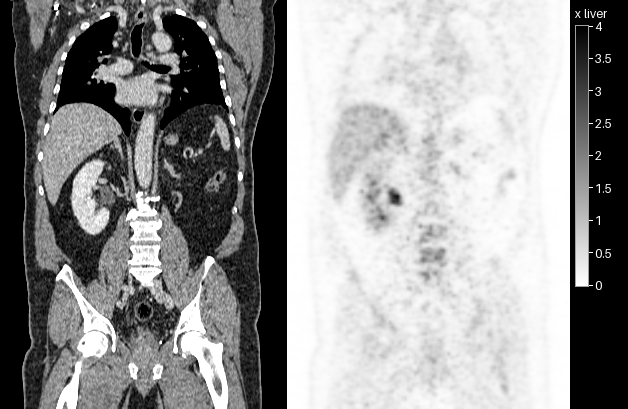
[18F]FDG PET/CT, coronal view; left: CT; right: PET, darker meaning more uptake.
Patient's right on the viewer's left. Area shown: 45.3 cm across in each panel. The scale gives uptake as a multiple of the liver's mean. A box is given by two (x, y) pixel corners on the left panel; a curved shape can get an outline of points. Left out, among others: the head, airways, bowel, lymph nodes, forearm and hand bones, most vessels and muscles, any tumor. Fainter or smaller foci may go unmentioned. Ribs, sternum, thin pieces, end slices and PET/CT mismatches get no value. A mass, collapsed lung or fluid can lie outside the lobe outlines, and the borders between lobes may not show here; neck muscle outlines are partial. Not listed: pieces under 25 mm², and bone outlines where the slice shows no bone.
The plane lies in the middle of the trunk.
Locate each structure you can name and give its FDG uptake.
The left adrenal is at outline (163, 158) (166, 159) (170, 165) (172, 165) (174, 172) (178, 174) (179, 177) (174, 177) (168, 172) (168, 169) (163, 166). Right adrenal at (110, 137)-(122, 158). Right kidney, (71, 159)-(108, 234), about 1.1 x liver. The liver is at (41, 103)-(122, 203), here 1.0 times the whole liver's mean. The lower lobe of the left lung is at (161, 83)-(226, 127), about 0.2 x liver. The lower lobe of the right lung is at outline (110, 84) (114, 86) (113, 102) (121, 109) (127, 109) (129, 122) (127, 134) (111, 113) (92, 102) (67, 102) (59, 106) (55, 112) (57, 96) (60, 94) (71, 90) (106, 90), about 0.2 x liver. The middle lobe of the right lung is at (60, 73)-(109, 93), about 0.3 x liver. Upper lobe of the left lung (163, 15)-(220, 89): about 0.2 x liver. The upper lobe of the right lung is at (62, 17)-(115, 78), about 0.2 x liver. Spleen: (213, 116)-(230, 149). Stomach with its contents (163, 133)-(178, 143): about 0.9 x liver. Left atrium (118, 77)-(155, 104): about 0.6 x liver. Aorta, (134, 114)-(155, 187) and (151, 34)-(170, 52), about 0.8 x liver. Left iliac artery: (165, 295)-(173, 307). Right iliac artery: (116, 300)-(120, 307) and (121, 285)-(125, 290). The left iliac vein is at outline (152, 280) (160, 281) (169, 309) (160, 297) (152, 294) (149, 288) (153, 284), about 0.6 x liver. Right iliac vein at outline (128, 276) (130, 276) (131, 278) (131, 284) (127, 291) (126, 299) (122, 307) (120, 307) (121, 300) (123, 299) (123, 295) (125, 292). Portal or splenic vein at (198, 148)-(202, 153). Pulmonary artery (107, 58)-(131, 74) and (157, 54)-(176, 67): about 0.7 x liver. Left gluteus medius, (206, 265)-(236, 337), about 0.3 x liver. The right gluteus medius is at (48, 283)-(68, 335), about 0.3 x liver. Left gluteus minimus (200, 298)-(217, 339): about 0.4 x liver. Right gluteus minimus (67, 293)-(80, 329): about 0.3 x liver. Left iliopsoas muscle (159, 206)-(199, 307): about 0.4 x liver. Right iliopsoas muscle, (76, 216)-(129, 316), about 0.3 x liver. Left iliac bone and acetabulum outline (207, 257) (211, 257) (212, 259) (214, 259) (214, 262) (209, 268) (208, 275) (205, 279) (200, 281) (200, 292) (198, 296) (198, 314) (204, 333) (202, 335) (187, 333) (183, 337) (180, 337) (176, 341) (176, 352) (173, 352) (174, 336) (177, 325) (180, 322) (182, 310) (198, 290) (199, 281) (201, 279): about 0.6 x liver. Left pubis (152, 364)-(162, 378): about 0.7 x liver. The right iliac bone and acetabulum are at outline (63, 265) (69, 266) (73, 282) (79, 292) (112, 326) (115, 336) (113, 352) (108, 339) (104, 339) (98, 333) (88, 335) (84, 331) (84, 317) (76, 296) (64, 280) (56, 280) (56, 276), about 0.6 x liver. Right pubis at (128, 362)-(136, 378). Left femur, (181, 330)-(226, 408), about 0.5 x liver. Right femur, outline (93, 330) (101, 332) (105, 336) (105, 352) (101, 355) (88, 355) (81, 360) (77, 379) (75, 408) (56, 408) (63, 388) (70, 382) (75, 366) (81, 359) (77, 345) (84, 334), about 0.5 x liver. Vertebrae (parts of four levels), (145, 197)-(148, 202) and (134, 199)-(155, 217) and (131, 221)-(159, 239) and (130, 246)-(160, 264) and (130, 268)-(158, 284), about 1.2 x liver. Right ribs: (100, 13)-(108, 18) and (81, 23)-(87, 29) and (69, 38)-(73, 44) and (62, 53)-(66, 59) and (57, 68)-(62, 74) and (54, 84)-(59, 93) and (49, 103)-(55, 112) and (43, 124)-(48, 132) and (38, 152)-(42, 160) and (39, 186)-(42, 194). Left ribs: (176, 9)-(184, 14) and (198, 23)-(205, 27) and (209, 38)-(214, 44) and (215, 51)-(220, 57) and (218, 66)-(223, 72) and (220, 81)-(225, 89) and (224, 96)-(230, 106) and (229, 114)-(234, 125) and (235, 137)-(238, 147) and (238, 173)-(241, 179) and (232, 206)-(236, 213).
Increased uptake in or close to the right kidney lies at (81, 195)-(84, 198), (91, 216)-(97, 219) and (101, 189)-(112, 203); highest among them: up to 3.7 x liver.